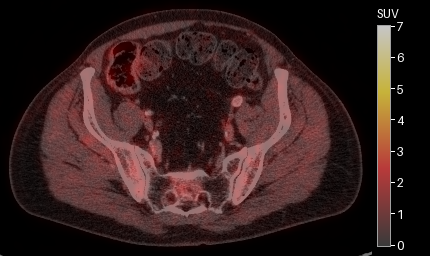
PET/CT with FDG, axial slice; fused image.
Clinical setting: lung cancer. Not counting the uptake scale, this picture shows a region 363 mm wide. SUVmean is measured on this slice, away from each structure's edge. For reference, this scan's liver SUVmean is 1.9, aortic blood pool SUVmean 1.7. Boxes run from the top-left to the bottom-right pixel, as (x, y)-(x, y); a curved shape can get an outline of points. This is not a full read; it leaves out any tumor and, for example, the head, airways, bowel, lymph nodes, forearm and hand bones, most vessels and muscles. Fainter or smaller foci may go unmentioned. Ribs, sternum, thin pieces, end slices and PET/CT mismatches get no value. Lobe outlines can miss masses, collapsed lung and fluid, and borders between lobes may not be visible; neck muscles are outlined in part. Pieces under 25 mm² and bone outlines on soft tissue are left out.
Pelvic level.
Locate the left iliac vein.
At (225, 124)-(234, 139).
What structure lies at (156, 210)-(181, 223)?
Right paraspinal muscles.
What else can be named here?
Left gluteus medius: outline (305, 89) (314, 92) (323, 107) (326, 145) (315, 157) (262, 182) (262, 173) (268, 164) (288, 144) (297, 140) (307, 125) (307, 110) (302, 97); mean SUV 0.9
Right iliopsoas muscle: (93, 84)-(141, 140); mean SUV 0.8
Right iliac vein: (144, 118)-(152, 129)
Right iliac bone: outline (87, 67) (93, 69) (89, 86) (98, 126) (111, 138) (134, 146) (144, 177) (140, 197) (131, 196) (116, 165) (115, 155) (85, 126) (81, 72); mean SUV 1.2
Right iliac artery: (145, 110)-(150, 115)
Left gluteus maximus: outline (313, 164) (320, 166) (320, 179) (306, 194) (247, 222) (231, 222) (231, 217) (248, 201); mean SUV 0.7
Left paraspinal muscles: (198, 213)-(215, 223)
Left iliac bone: outline (276, 69) (287, 72) (286, 97) (291, 123) (264, 153) (255, 185) (241, 202) (233, 203) (231, 198) (244, 163) (244, 150) (263, 143) (279, 123) (281, 87); mean SUV 1.2
Right gluteus maximus: (45, 160)-(147, 228); mean SUV 0.8
Left gluteus minimus: outline (292, 78) (300, 84) (303, 92) (303, 125) (292, 142) (280, 151) (272, 152) (272, 147) (292, 123) (287, 89) (288, 80); mean SUV 0.8
Sacrum: (136, 149)-(244, 216); mean SUV 0.8
Left iliopsoas muscle: (235, 76)-(280, 143); mean SUV 0.8
Left iliac artery: (231, 95)-(241, 106)
Right gluteus medius: outline (59, 93) (66, 96) (64, 119) (73, 137) (85, 149) (112, 164) (117, 170) (117, 179) (98, 176) (77, 163) (51, 157) (45, 152) (42, 143) (45, 120) (51, 101); mean SUV 0.8
Right gluteus minimus: outline (74, 84) (77, 84) (80, 95) (81, 120) (87, 131) (109, 152) (107, 157) (82, 142) (71, 126) (67, 112) (68, 90); mean SUV 1.1